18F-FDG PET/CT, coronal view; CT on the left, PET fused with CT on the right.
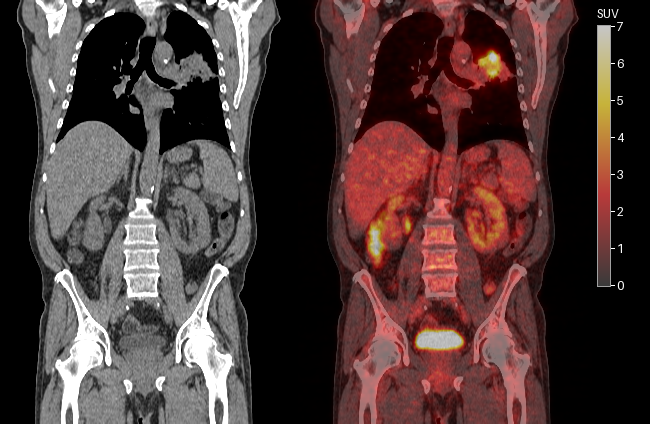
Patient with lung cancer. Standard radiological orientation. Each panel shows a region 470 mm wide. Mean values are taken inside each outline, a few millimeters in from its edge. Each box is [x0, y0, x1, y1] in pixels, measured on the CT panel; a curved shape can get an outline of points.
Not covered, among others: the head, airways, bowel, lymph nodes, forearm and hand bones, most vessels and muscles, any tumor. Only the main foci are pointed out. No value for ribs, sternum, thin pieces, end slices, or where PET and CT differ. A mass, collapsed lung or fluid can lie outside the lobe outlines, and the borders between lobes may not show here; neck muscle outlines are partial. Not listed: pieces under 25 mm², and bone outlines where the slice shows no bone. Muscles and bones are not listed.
The plane lies in the middle of the trunk.
| Structure | Location | Uptake |
|---|---|---|
| left adrenal gland | [164, 167, 169, 181] | - |
| right adrenal gland | [116, 159, 128, 183] | - |
| urinary bladder | [119, 334, 164, 350] | peak above SUV 7, the top of the scale |
| left kidney | [171, 188, 209, 252] | SUVmean 3.1 |
| right kidney | [82, 195, 103, 250] | - |
| liver | [46, 120, 132, 239] | SUVmean 2.1 |
| left lower lobe | [159, 101, 230, 151] | SUVmean 0.3 |
| right lower lobe | [57, 98, 145, 149] | SUVmean 0.5 |
| right middle lobe | [72, 86, 115, 98] | - |
| left upper lobe | [165, 11, 216, 72] and [171, 77, 219, 108] | SUVmean 0.6 |
| right upper lobe | [73, 13, 143, 93] | SUVmean 0.5 |
| spleen | [192, 141, 237, 200] and [184, 173, 198, 187] | SUVmean 1.9 |
| stomach | [167, 146, 191, 162] | SUVmean 2.0 |
| left atrium | [140, 96, 158, 110] | - |
| aorta | [138, 118, 159, 194] and [156, 43, 172, 61] | SUVmean 2.0 |
| right iliac artery | [119, 306, 127, 314] | - |
| left iliac vein | [145, 296, 160, 303] and [164, 308, 172, 324] | SUVmean 1.9 |
| right iliac vein | [110, 295, 126, 324] | SUVmean 1.9 |
| pulmonary artery | [163, 68, 177, 78] and [122, 84, 125, 87] | SUVmean 1.9 |
Increased uptake in or close to the left kidney lies at [176, 238, 178, 241] and [188, 193, 192, 196]; highest among them: peak SUV 4.2 in this picture. Increased uptake in or close to the right kidney lies at [70, 221, 84, 258] and [107, 220, 111, 230]; highest among them: peak above SUV 7, the top of the scale.
A focus of increased uptake lies in the chest, left of the midline, next to the left upper lobe, at [178, 49, 203, 80]; peak above SUV 7, the top of the scale.